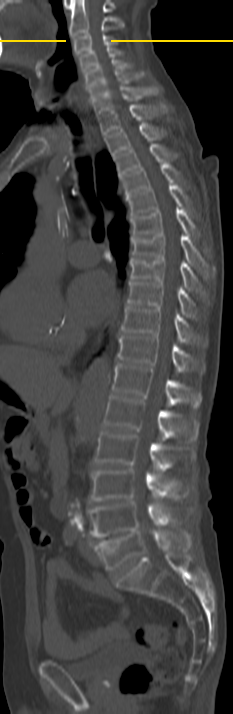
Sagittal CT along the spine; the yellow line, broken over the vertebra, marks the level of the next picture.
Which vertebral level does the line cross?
The slice is at C3.
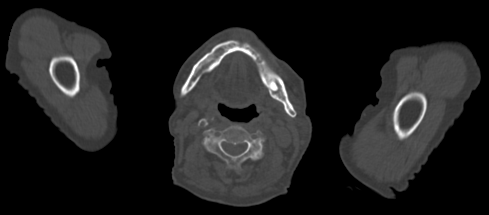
Axial CT, bone window.
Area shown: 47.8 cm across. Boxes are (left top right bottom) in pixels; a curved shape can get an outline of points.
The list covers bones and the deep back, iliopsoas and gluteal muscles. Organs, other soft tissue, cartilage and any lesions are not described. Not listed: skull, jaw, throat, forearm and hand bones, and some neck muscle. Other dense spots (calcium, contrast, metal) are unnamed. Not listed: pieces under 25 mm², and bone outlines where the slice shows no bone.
C3 vertebra: (203 125 265 172). Left humerus at (392 90 427 140). Right humerus at (49 54 80 97).